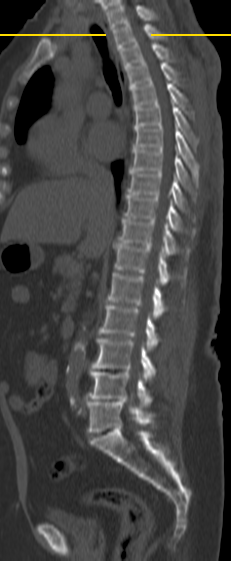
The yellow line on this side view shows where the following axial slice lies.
The line runs through the body of T2.
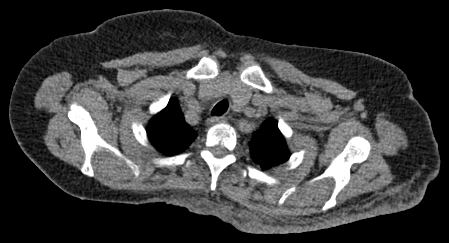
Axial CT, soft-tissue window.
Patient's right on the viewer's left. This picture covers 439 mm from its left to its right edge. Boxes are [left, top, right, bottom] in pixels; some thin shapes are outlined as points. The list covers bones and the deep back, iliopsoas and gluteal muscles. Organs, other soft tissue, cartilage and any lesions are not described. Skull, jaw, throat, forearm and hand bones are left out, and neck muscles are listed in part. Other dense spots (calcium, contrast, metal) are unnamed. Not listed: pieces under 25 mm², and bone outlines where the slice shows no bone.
Labeled structures:
- T2 vertebra: [207, 124, 235, 150] and outline 203,151 209,152 219,160 227,155 235,157 233,162 228,163 216,175 213,188 211,188 213,174 210,166 200,154
- Left 1st rib: [279, 121, 290, 136]
- Left 2nd rib: [288, 152, 302, 168]
- Left 3rd rib: [248, 167, 273, 183]
- Right 1st rib: [150, 95, 169, 113]
- Right 2nd rib: [133, 124, 147, 145]
- Right 3rd rib: [159, 155, 188, 163]
- Left clavicle: [241, 65, 274, 92]
- Right clavicle: [185, 57, 217, 78]
- Left scapula: outline 355,137 369,145 368,154 364,160 351,165 348,182 336,195 334,204 324,208 335,181 322,176 332,158 and [281, 194, 287, 202]
- Right scapula: outline 75,102 87,110 99,135 110,148 100,148 93,153 91,175 82,170 81,130 68,117 70,106
- Left deep back muscles: [220, 168, 247, 193]
- Right deep back muscles: [182, 161, 209, 185]